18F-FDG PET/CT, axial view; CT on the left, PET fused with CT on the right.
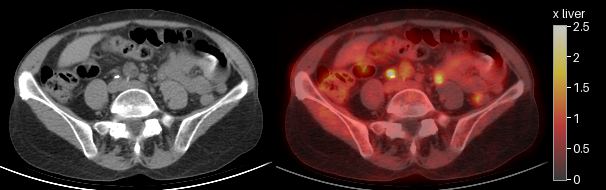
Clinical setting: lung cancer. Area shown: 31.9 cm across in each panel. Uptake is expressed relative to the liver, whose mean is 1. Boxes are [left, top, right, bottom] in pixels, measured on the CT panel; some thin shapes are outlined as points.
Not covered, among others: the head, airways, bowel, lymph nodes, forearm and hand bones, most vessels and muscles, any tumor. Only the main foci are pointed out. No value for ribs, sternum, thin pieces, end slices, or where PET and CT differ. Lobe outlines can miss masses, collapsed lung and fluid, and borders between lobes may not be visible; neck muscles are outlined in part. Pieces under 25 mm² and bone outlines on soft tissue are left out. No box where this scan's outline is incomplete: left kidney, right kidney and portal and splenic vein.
Pelvis.
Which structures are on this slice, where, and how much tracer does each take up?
Liver, [58, 34, 102, 66], mean uptake on this slice 0.8 times the whole liver's mean. Left common iliac artery at [138, 74, 147, 81]. Right common iliac artery at [114, 75, 127, 80]. Left common iliac vein: [121, 80, 145, 88]. Right common iliac vein: [108, 81, 120, 93]. The left deep back muscles are at [144, 138, 176, 167], mean uptake 0.4 times the liver's. Right deep back muscles, [98, 140, 132, 168], mean uptake 0.4 times the liver's. Left gluteus medius at outline 233,102 234,107 227,115 202,135 195,136 201,124 212,113. Right gluteus medius, outline 29,100 42,104 58,115 72,131 78,146 73,146 50,129 30,108, mean uptake 0.8 times the liver's. Left psoas, [160, 80, 185, 107], mean uptake 0.5 times the liver's. Right psoas, [84, 81, 106, 108], mean uptake 0.7 times the liver's. The right iliacus is at [63, 108, 76, 116]. Left ilium, outline 244,80 247,82 245,94 208,115 199,124 184,151 176,148 175,140 182,122 213,106, mean uptake 0.6 times the liver's. Right ilium, outline 25,71 31,74 39,89 52,103 89,127 96,148 93,156 88,157 84,153 63,117 44,103 20,95 19,78, mean uptake 0.7 times the liver's. Sacrum: [94, 121, 124, 134] and [149, 120, 159, 128] and [162, 116, 171, 125]. Vertebra [111, 89, 157, 116] and [144, 125, 157, 136] and [115, 132, 126, 137] and [135, 145, 138, 151]: mean uptake 0.8 times the liver's.
There is increased uptake at [111, 71, 117, 76] (peak over 2.5 x liver, where the scale ends).